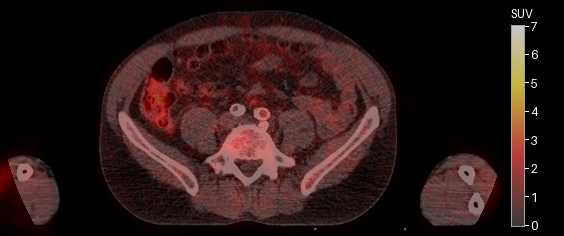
FDG PET/CT, axial view; fused image.
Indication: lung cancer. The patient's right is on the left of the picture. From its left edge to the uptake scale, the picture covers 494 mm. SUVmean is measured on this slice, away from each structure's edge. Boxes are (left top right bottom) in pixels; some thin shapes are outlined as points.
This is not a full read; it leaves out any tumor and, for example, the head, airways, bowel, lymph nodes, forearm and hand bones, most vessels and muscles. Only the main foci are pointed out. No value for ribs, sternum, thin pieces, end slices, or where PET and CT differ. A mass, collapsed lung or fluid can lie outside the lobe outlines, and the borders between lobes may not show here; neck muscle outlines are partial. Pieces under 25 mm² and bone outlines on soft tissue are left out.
Lower abdomen, at the iliac crests.
Left common iliac artery at (254 108 270 119). The right common iliac artery is at (230 103 244 115). The left common iliac vein is at (237 116 250 121). Right common iliac vein: (219 113 232 129). Left deep back muscles, (253 182 299 215), SUVmean 0.8. The right deep back muscles are at (197 176 242 215), SUVmean 0.8. Left gluteus medius outline 367,139 370,139 369,152 353,172 335,186 320,187 320,180: SUVmean 0.7. Right gluteus medius outline 128,143 170,171 178,179 179,187 170,187 143,169 130,155: SUVmean 0.8. Left psoas (279 110 312 149): SUVmean 0.7. Left iliacus outline 351,127 355,127 341,146 319,161 308,161 322,143 343,134: SUVmean 0.9. Right psoas, (182 108 216 150), SUVmean 0.7. Right iliacus at outline 140,128 178,148 186,156 187,161 179,161 154,147 143,136. Left ilium outline 373,105 378,111 378,124 358,146 328,170 307,195 303,195 300,184 305,174 348,141: SUVmean 1.1. Right ilium outline 122,110 154,148 193,174 198,184 195,195 191,195 167,167 128,138 120,127 119,113: SUVmean 1.1. The vertebra is at (207 122 293 184), SUVmean 1.6.